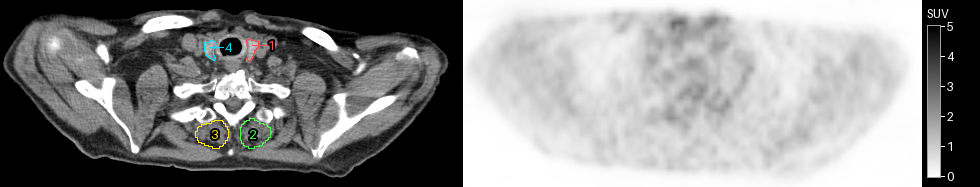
18F-FDG PET/CT, axial slice; left: CT; right: PET, darker meaning more uptake.
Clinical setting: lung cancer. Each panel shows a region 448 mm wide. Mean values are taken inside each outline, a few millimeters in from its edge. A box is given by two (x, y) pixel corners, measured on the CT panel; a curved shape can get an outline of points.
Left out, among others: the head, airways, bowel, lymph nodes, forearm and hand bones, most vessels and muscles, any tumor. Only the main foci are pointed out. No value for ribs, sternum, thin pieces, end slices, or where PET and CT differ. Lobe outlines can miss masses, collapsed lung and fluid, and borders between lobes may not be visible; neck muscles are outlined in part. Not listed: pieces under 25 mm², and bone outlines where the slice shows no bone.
Level of the thoracic inlet.
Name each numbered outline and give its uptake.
1: left thyroid lobe
2: left deep back muscles, SUVmean 0.9
3: right deep back muscles, SUVmean 0.9
4: right thyroid lobe
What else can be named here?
Left clavicle: (302, 28)-(338, 51); SUVmean 0.6
Right clavicle: (142, 16)-(192, 32); SUVmean 1.0
Right humerus: (44, 32)-(66, 60)
Left scapula: outline (405, 48) (414, 49) (420, 61) (420, 73) (415, 82) (402, 96) (362, 117) (341, 139) (317, 155) (314, 150) (321, 132) (333, 127) (339, 117) (338, 105) (333, 101) (336, 96) (347, 95) (345, 104) (348, 105) (344, 107) (347, 114) (352, 115) (375, 100) (397, 94) (407, 87) (406, 76) (393, 63) (396, 54) and (356, 58)-(382, 76); SUVmean 1.0
Right scapula: outline (100, 78) (115, 82) (113, 109) (128, 129) (136, 151) (132, 151) (127, 133) (112, 116) (75, 86) (81, 80) (91, 80) (97, 85) and (74, 43)-(108, 65); SUVmean 1.1
Vertebrae (parts of two levels): (215, 80)-(250, 99) and outline (246, 103) (253, 103) (254, 106) (234, 125) (231, 125) (219, 111) (215, 110) (214, 106) (223, 106) (229, 114) (236, 114) and (197, 107)-(214, 123) and (257, 107)-(271, 122); SUVmean 1.9
Right ribs: (174, 82)-(214, 97) and (172, 106)-(202, 120)
Left ribs: (250, 80)-(288, 97) and (269, 108)-(282, 117)